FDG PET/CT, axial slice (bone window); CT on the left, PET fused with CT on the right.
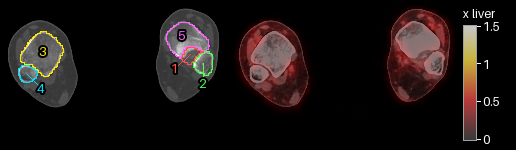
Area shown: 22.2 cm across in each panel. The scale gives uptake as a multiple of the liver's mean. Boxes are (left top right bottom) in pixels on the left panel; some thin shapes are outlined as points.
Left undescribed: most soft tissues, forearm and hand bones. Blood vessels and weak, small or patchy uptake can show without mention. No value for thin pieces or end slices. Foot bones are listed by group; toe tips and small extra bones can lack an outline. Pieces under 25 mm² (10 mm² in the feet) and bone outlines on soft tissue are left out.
The slice passes through the ankles or feet.
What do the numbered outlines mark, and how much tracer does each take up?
1: left tarsal bones
2: left fibula, mean uptake 0.1 times the liver's
3: right tibia, mean uptake 0.1 times the liver's
4: right fibula, mean uptake 0.1 times the liver's
5: left tibia, mean uptake 0.1 times the liver's